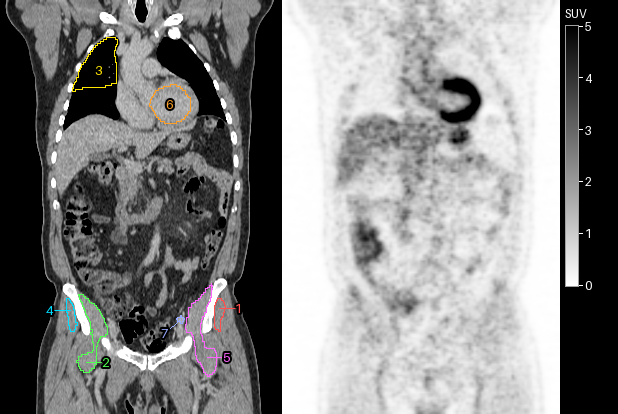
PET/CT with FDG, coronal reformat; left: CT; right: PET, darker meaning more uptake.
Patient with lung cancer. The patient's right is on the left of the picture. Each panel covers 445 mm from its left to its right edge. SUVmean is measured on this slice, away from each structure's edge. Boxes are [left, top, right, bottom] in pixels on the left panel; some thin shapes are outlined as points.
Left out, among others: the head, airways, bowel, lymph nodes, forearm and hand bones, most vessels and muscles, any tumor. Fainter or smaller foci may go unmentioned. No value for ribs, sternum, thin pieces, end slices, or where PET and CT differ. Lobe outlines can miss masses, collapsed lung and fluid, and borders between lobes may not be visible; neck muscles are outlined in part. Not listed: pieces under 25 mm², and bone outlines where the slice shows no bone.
The plane lies in the middle of the trunk.
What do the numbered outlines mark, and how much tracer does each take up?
1: left gluteus minimus, SUVmean about 1.0
2: right iliopsoas, SUVmean about 1.0
3: right upper lobe, SUVmean about 0.5
4: right gluteus minimus, SUVmean about 1.1
5: left iliopsoas, SUVmean about 1.0
6: left ventricle, SUVmean about 3.7
7: left external iliac artery
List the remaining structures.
Gallbladder: [90, 152, 106, 160]; SUVmean about 1.2
Liver: outline 86,116 105,116 113,122 124,124 139,133 168,134 158,142 150,153 144,156 136,156 136,146 133,143 109,147 106,151 101,151 100,153 99,151 97,153 93,151 89,154 86,166 75,172 63,192 59,194 55,177 58,144 65,129; SUVmean about 2.3
Left lower lobe: [216, 114, 224, 119]
Right middle lobe: [64, 84, 118, 126]; SUVmean about 0.4
Left upper lobe: [158, 37, 222, 113]; SUVmean about 0.6
Pancreas: [120, 169, 141, 199] and [151, 155, 173, 173]; SUVmean about 2.0
Stomach: [167, 133, 190, 149]; SUVmean about 3.5
Left thyroid lobe: outline 154,4 156,7 156,14 151,23 149,25 139,25 144,23 145,19 148,16 148,13 151,12
Right thyroid lobe: [126, 6, 138, 25]
Myocardium: outline 166,79 181,79 184,81 190,86 198,101 198,108 194,117 187,125 179,128 159,128 153,121 154,114 164,124 176,124 184,120 191,111 191,97 180,85 170,83 160,87 161,82; over SUV 5, where the scale ends
Right atrium: [115, 82, 148, 128]; SUVmean about 1.5
Aorta: [122, 41, 152, 96] and [144, 225, 160, 261]; SUVmean about 1.7
Right external iliac artery: [109, 320, 114, 327]
Right common iliac artery: [137, 264, 141, 274]
Left external iliac or femoral vein: [175, 322, 182, 336]
Right external iliac or femoral vein: [109, 326, 117, 336]
Portal and splenic vein: [121, 157, 141, 171] and [117, 146, 126, 153] and [156, 167, 162, 171]; SUVmean about 1.9
Pulmonary artery: [142, 58, 158, 76]; SUVmean about 1.7
Left gluteus medius: [221, 296, 232, 331]; SUVmean about 1.1
Right gluteus medius: [58, 307, 65, 329]
Left hip bone: outline 186,335 190,335 190,349 175,357 159,362 153,370 148,368 148,356 158,354 170,345 179,347; SUVmean about 0.6
Left ilium: outline 219,277 222,277 226,284 215,298 211,325 208,331 203,332 203,318 211,301 214,283; SUVmean about 1.5
Right ilium: outline 65,283 70,283 75,288 77,299 88,322 88,334 85,334 81,329 81,324 76,316 75,303 62,289; SUVmean about 1.7
Right pubic bone: [115, 347, 145, 370]; SUVmean about 0.8
Right hip bone: [101, 337, 110, 349]
Left clavicle: [165, 13, 181, 25] and [155, 32, 157, 35]; SUVmean about 0.8
Right clavicle: [100, 13, 114, 23]; SUVmean about 1.0
Right ribs: [104, 30, 112, 36] and [87, 45, 91, 51] and [76, 64, 80, 70] and [68, 84, 72, 91] and [64, 101, 68, 110] and [60, 116, 63, 125] and [56, 131, 59, 139] and [51, 152, 55, 162] and [51, 178, 54, 186] and [53, 200, 59, 207]
Left ribs: [169, 28, 179, 38] and [188, 45, 195, 53] and [205, 64, 208, 70] and [213, 81, 218, 89] and [221, 99, 225, 108] and [225, 114, 231, 123] and [231, 133, 235, 141] and [233, 155, 237, 166] and [235, 182, 239, 188]
There is increased uptake outside the named organs at [79, 236, 86, 241] and [95, 249, 96, 252] (brightest of these: peak SUV 4.6 in this picture).